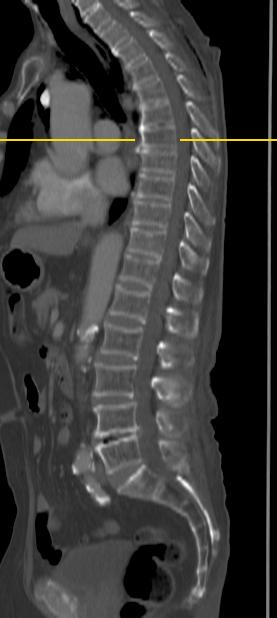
The yellow line on this side view shows where the following axial slice lies.
The line crosses the T7 vertebral body.
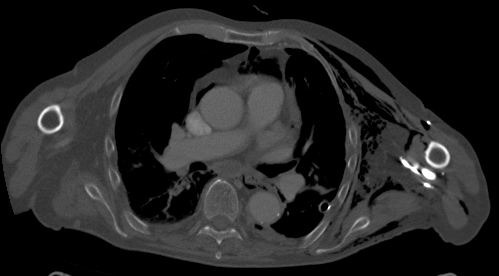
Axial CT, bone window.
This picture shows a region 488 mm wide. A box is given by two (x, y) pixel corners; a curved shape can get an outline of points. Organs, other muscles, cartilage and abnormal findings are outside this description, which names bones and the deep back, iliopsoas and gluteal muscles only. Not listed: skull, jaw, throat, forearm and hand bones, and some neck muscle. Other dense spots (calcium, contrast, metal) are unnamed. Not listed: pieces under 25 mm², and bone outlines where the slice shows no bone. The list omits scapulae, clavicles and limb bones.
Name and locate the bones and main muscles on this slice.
On this slice:
- Part of T6: (215, 251)-(220, 258)
- T7 vertebra: (204, 179)-(237, 221) and (198, 227)-(240, 243)
- Left 3rd rib: (314, 50)-(337, 90)
- Left 4th rib: (349, 128)-(356, 146)
- Left 5th rib: (348, 156)-(356, 170)
- Left 6th rib: (338, 184)-(348, 204)
- Left 7th rib: (300, 222)-(327, 247)
- Right 4th rib: (109, 88)-(122, 116)
- Right 5th rib: (106, 137)-(113, 156)
- Right 6th rib: (109, 168)-(119, 190)
- Right 7th rib: (126, 211)-(148, 233)
- Sternum: (223, 29)-(267, 44)
- Left deep back muscles: (224, 241)-(262, 256)
- Right deep back muscles: (180, 236)-(213, 253)